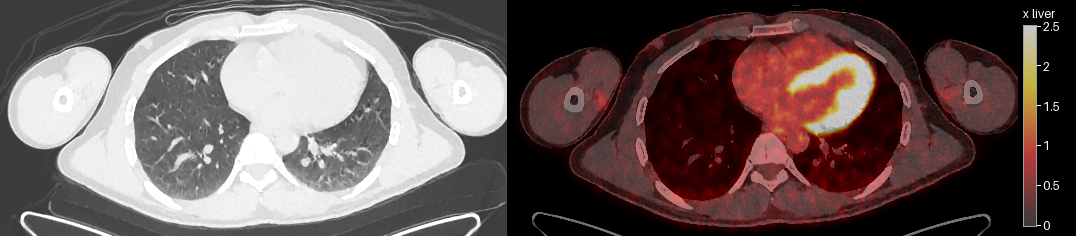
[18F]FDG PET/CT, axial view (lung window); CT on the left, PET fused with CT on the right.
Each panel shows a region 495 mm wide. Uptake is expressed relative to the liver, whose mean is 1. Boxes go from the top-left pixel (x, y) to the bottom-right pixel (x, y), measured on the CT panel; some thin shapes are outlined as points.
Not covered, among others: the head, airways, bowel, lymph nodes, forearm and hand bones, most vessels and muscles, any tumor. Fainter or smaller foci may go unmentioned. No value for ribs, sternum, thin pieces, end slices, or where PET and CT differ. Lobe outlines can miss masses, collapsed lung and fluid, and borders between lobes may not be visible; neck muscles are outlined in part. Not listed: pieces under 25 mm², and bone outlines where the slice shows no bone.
Thoracic level.
Outlined structures:
Lower lobe of the left lung: (282, 127) to (388, 192); about 0.4 x liver
Lower lobe of the right lung: (133, 91) to (250, 201); about 0.3 x liver
Middle lobe of the right lung: (144, 39) to (233, 104); about 0.2 x liver
Upper lobe of the left lung: (336, 64) to (392, 133); about 0.2 x liver
Heart muscle: outline (332, 54) (345, 55) (359, 69) (359, 91) (351, 108) (339, 121) (315, 127) (307, 119) (320, 119) (331, 114) (346, 99) (352, 84) (349, 69) (342, 62) (330, 62) (305, 78) (286, 82) (280, 88) (278, 83) (310, 60); above the display maximum of 2.5 x liver
Left atrium: (256, 95) to (305, 125); about 0.9 x liver
Right atrium: (221, 48) to (274, 110); about 0.8 x liver
Left ventricle: (281, 63) to (351, 118); about 1.5 x liver
Right ventricle: (256, 35) to (334, 84); about 0.8 x liver
Aorta: (276, 131) to (298, 153); about 0.8 x liver
Left paraspinal muscles: (266, 183) to (312, 208); about 0.3 x liver
Right paraspinal muscles: (218, 185) to (255, 210); about 0.2 x liver
Left humerus: (452, 79) to (471, 104); about 0.1 x liver
Right humerus: (52, 87) to (72, 112); about 0.1 x liver
Sternum: (240, 22) to (282, 35)
Vertebrae (parts of two levels): (239, 151) to (247, 163) and (265, 151) to (275, 163) and (265, 168) to (275, 178) and (240, 170) to (252, 178) and (242, 177) to (273, 190)
Right ribs: (147, 42) to (186, 73) and (126, 97) to (135, 125) and (126, 139) to (135, 165) and (218, 160) to (241, 193) and (146, 182) to (180, 208)
Left ribs: (344, 42) to (374, 62) and (389, 83) to (399, 107) and (389, 122) to (399, 145) and (275, 158) to (299, 185) and (343, 166) to (380, 198)